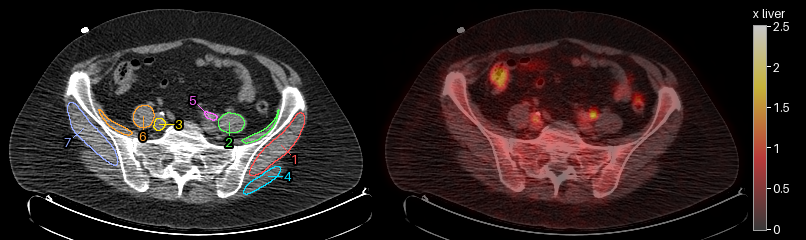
18F-FDG PET/CT, transverse slice; CT on the left, PET fused with CT on the right.
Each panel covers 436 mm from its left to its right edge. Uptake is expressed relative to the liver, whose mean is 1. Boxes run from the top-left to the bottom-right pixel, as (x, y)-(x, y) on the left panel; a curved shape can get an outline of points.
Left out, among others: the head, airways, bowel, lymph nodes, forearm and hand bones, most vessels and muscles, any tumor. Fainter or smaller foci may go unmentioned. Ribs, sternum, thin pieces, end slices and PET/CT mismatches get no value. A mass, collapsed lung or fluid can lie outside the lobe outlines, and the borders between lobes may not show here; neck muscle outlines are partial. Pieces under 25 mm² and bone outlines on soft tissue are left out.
Pelvic level.
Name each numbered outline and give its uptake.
1: left gluteus medius, about 0.2 x liver
2: left psoas and iliacus, about 0.3 x liver
3: right iliac vein
4: left gluteus maximus, about 0.2 x liver
5: left iliac artery
6: right psoas and iliacus, about 0.3 x liver
7: right gluteus medius, about 0.3 x liver
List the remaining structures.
Right iliac artery: (155, 111)-(162, 117)
Left iliac vein: (202, 120)-(215, 132)
Left paraspinal muscles: (185, 184)-(212, 203); about 0.3 x liver
Right paraspinal muscles: (151, 181)-(175, 199); about 0.3 x liver
Right gluteus maximus: outline (82, 151) (88, 151) (113, 169) (124, 189) (116, 189) (90, 168) (81, 158); about 0.2 x liver
Left iliac bone: outline (289, 87) (298, 91) (303, 109) (299, 109) (255, 152) (237, 190) (225, 197) (219, 196) (217, 185) (234, 162) (237, 148) (259, 141) (272, 130) (280, 115) (283, 91); about 0.5 x liver
Right iliac bone: outline (76, 72) (87, 76) (90, 99) (99, 117) (110, 129) (131, 139) (133, 157) (146, 181) (145, 190) (138, 191) (125, 181) (113, 141) (76, 99) (67, 94) (70, 77); about 0.6 x liver
Sacrum: (133, 127)-(236, 194); about 0.6 x liver